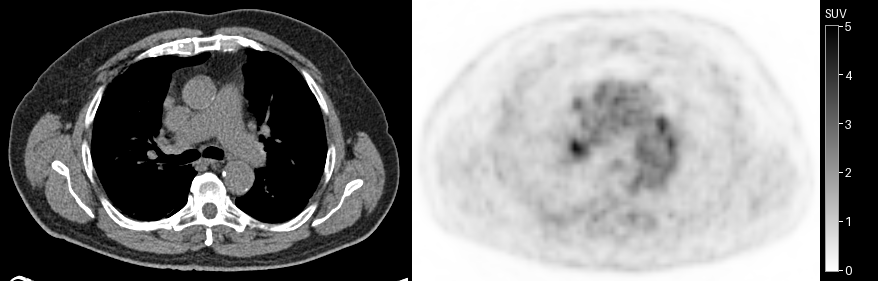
18F-FDG PET/CT, axial slice; left: CT; right: PET, darker meaning more uptake.
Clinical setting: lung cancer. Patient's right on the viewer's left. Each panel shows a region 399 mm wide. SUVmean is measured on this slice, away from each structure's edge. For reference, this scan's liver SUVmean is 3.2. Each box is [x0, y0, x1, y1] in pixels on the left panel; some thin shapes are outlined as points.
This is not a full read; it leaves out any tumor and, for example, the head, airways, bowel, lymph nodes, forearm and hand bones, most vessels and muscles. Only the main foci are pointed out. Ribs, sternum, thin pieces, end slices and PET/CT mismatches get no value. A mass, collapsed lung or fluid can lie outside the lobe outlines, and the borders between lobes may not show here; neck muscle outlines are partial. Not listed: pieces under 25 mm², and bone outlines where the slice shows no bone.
Chest.
Structures:
Left lower lobe: [236, 167, 315, 222]; SUVmean 0.9, well below the liver
Right lower lobe: [119, 167, 195, 220]; SUVmean 1.3, below the liver
Left upper lobe: [244, 50, 326, 183]; SUVmean 0.8, well below the liver
Right upper lobe: [92, 55, 204, 206]; SUVmean 0.9, well below the liver
Aorta: [222, 160, 254, 194] and [182, 78, 214, 108]; SUVmean 2.3, below the liver
Pulmonary artery: [176, 84, 263, 165]; SUVmean 2.2, below the liver
Left deep back muscles: [215, 226, 249, 246]; SUVmean 1.0
Right deep back muscles: [165, 226, 203, 245]; SUVmean 1.2
Left scapula: outline 357,179 362,181 361,185 347,195 340,206 327,218 313,224 315,220 324,217 338,205 346,185
Right scapula: outline 54,161 59,161 68,169 71,188 80,201 91,211 92,216 80,206 70,192 67,178 53,168 52,163
Sternum: [192, 35, 222, 52]
Vertebrae (parts of two levels): [192, 174, 221, 189] and outline 221,184 224,187 224,211 238,218 244,224 243,230 238,231 226,223 192,223 180,230 173,228 176,221 193,213 195,190 204,197 207,192 218,192 and [205, 229, 211, 245]; SUVmean 1.6
Right ribs: [136, 46, 161, 59] and [85, 89, 101, 126] and [82, 144, 92, 182] and outline 189,197 193,207 188,213 169,228 159,226 152,230 136,230 121,225 108,214 102,203 106,201 127,220 152,223 176,214 187,204
Left ribs: [244, 40, 264, 49] and [304, 72, 328, 113] and [324, 147, 334, 182] and outline 228,199 252,221 255,220 268,226 261,228 259,226 246,225 237,215 227,209 226,202 and outline 312,206 314,206 312,213 292,230 269,230 270,227 294,220 304,210